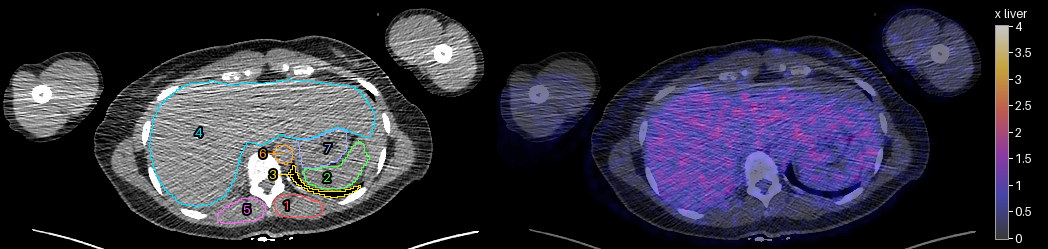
FDG PET/CT, axial view; CT on the left, PET fused with CT on the right.
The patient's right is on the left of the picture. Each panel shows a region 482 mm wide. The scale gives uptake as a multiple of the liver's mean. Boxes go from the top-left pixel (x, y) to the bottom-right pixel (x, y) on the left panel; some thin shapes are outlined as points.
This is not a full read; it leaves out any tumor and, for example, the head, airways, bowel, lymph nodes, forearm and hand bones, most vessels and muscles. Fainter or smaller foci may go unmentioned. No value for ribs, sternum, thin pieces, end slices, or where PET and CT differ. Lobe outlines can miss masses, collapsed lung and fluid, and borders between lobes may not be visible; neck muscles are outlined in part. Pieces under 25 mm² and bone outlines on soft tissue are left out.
Lower chest and upper abdomen.
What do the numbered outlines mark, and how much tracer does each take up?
1: left deep back muscles, mean uptake 0.3 times the liver's
2: spleen, mean uptake 0.8 times the liver's
3: left lower lobe
4: liver, here 1.0 times the whole liver's mean
5: right deep back muscles, mean uptake 0.3 times the liver's
6: aorta, mean uptake 0.8 times the liver's
7: stomach, mean uptake 1.0 times the liver's
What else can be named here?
Left humerus: (433, 44) to (451, 63); mean uptake 0.2 times the liver's
Right humerus: (32, 85) to (51, 103); mean uptake 0.3 times the liver's
Vertebrae (parts of two levels): (249, 152) to (283, 191) and (251, 187) to (283, 206)
Right ribs: (158, 87) to (176, 99) and (143, 121) to (150, 143) and (149, 167) to (162, 194) and (181, 209) to (205, 219)
Left ribs: (360, 80) to (377, 94) and (383, 113) to (388, 132) and (377, 149) to (385, 172) and (338, 187) to (364, 203)